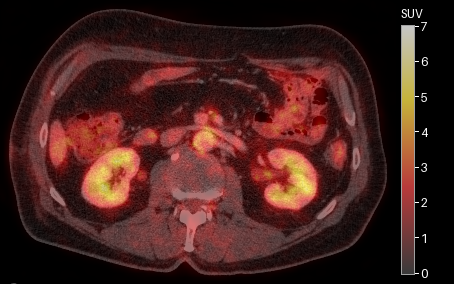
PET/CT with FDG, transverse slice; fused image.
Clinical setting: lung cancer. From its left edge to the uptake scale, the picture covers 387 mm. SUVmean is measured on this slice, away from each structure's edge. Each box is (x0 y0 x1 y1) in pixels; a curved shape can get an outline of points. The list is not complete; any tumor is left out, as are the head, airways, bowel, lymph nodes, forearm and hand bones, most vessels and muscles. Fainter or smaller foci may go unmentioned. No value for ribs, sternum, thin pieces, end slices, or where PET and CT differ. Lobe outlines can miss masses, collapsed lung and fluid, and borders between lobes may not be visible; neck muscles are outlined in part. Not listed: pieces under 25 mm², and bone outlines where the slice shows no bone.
Abdomen.
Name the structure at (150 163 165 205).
Right psoas, SUVmean about 1.2.
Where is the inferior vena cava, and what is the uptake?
At (161 128 183 145); SUVmean about 2.1.
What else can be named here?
Right kidney: (81 148 138 207); SUVmean about 3.9
Aorta: (193 131 214 150); SUVmean about 3.3
Left deep back muscles: (198 220 278 259); SUVmean about 1.0
Left psoas: (223 169 240 210); SUVmean about 1.0
Vertebrae (parts of two levels): (192 194 203 197) and (179 211 205 250) and (207 212 211 219); SUVmean about 1.5
Right deep back muscles: (106 217 183 256); SUVmean about 1.0
Left ribs: (346 112 354 124) and (353 148 359 168) and (318 200 335 217)
Left kidney: (264 148 315 208); SUVmean about 3.9
Liver: (49 120 66 165); SUVmean about 2.8
Right ribs: (39 123 46 145) and (50 188 63 204)
Increased uptake in or close to the right kidney lies at (101 184 106 190); peak SUV 5.6 in this picture.